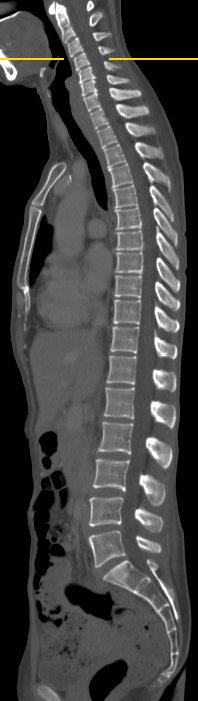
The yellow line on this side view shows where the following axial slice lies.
The line crosses the C4 vertebral body.
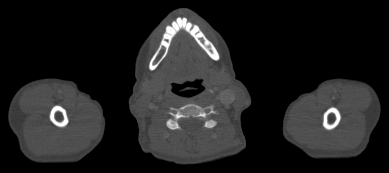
CT, axial slice, bone window.
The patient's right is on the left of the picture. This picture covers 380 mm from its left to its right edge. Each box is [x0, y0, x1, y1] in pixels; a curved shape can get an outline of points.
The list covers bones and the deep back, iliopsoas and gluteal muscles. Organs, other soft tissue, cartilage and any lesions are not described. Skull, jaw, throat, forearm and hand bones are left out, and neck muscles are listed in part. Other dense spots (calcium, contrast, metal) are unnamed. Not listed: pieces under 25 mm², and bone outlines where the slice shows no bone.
C4 vertebra at [168, 104, 218, 118] and [166, 119, 179, 129] and [205, 121, 216, 127]. Left humerus at [322, 106, 340, 130]. The right humerus is at [49, 104, 68, 127].